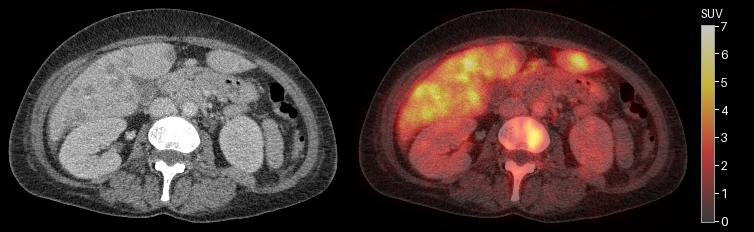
[18F]FDG PET/CT, transverse slice; left: CT; right: fused PET/CT.
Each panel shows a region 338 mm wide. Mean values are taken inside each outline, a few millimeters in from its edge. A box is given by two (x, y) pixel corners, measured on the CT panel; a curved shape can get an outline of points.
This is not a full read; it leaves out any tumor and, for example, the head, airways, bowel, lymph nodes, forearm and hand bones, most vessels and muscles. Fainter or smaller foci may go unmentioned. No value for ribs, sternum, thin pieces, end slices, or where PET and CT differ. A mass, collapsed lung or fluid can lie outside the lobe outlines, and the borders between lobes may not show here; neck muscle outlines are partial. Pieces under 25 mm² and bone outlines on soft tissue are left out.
The slice passes through the abdomen.
The gallbladder is at (134, 78)-(153, 98), SUVmean 1.6, below the liver. The left kidney is at (219, 116)-(263, 171), SUVmean 1.9, below the liver. Right kidney (59, 116)-(126, 177): SUVmean 2.0, below the liver. Liver outline (154, 42) (169, 44) (175, 58) (166, 74) (149, 80) (133, 79) (139, 100) (132, 112) (103, 115) (68, 125) (59, 138) (51, 140) (48, 124) (63, 92) (66, 98) (78, 94) (84, 100) (83, 106) (71, 108) (70, 115) (74, 119) (79, 119) (86, 110) (91, 112) (96, 108) (96, 93) (93, 92) (91, 97) (91, 88) (87, 84) (70, 84) (80, 73) (107, 53) and (207, 50)-(253, 72): SUVmean 3.3 outside the focus. Pancreas (168, 76)-(209, 98): SUVmean 1.5, below the liver. The stomach is at (202, 69)-(258, 103), SUVmean 2.0; within 1 cm of its outline or inside it: peak SUV 5.4 in this picture. Aorta at (182, 101)-(198, 115). Inferior vena cava, (150, 98)-(175, 117), SUVmean 1.6, below the liver. The left deep back muscles are at (173, 172)-(232, 211), SUVmean 0.7. The right deep back muscles are at (103, 169)-(159, 208), SUVmean 0.7. The left psoas is at (202, 133)-(213, 162). The right psoas is at (133, 127)-(146, 155). Vertebra, (148, 118)-(199, 151) and (155, 163)-(183, 200), SUVmean 2.5.
On PET there is increased uptake at (73, 108)-(81, 116), in or next to the right kidney (peak SUV 5.4 in this picture).
A focus of increased uptake lies in the liver, at (224, 56)-(233, 63); peak SUV 5.7 in this picture.
There is also increased uptake at (109, 57)-(126, 81), (65, 86)-(89, 99) and (119, 91)-(127, 100) (brightest of these: peak SUV 6.3 in this picture).